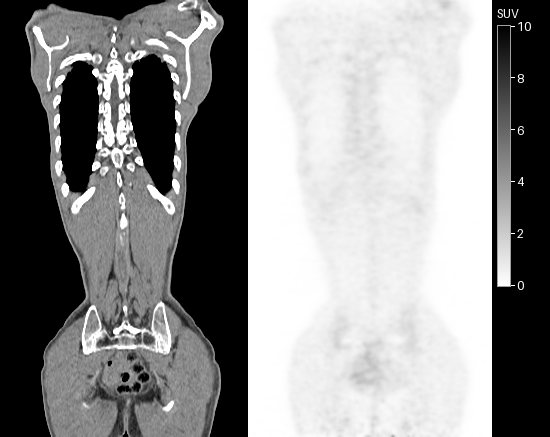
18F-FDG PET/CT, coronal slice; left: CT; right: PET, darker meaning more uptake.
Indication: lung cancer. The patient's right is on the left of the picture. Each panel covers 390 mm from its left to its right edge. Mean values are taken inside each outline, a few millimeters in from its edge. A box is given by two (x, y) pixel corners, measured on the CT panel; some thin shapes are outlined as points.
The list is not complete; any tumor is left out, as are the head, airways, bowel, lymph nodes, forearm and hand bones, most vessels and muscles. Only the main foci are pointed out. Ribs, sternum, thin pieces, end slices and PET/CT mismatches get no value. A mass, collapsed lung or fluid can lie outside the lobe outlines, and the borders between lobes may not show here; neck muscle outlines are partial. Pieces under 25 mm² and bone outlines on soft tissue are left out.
The plane lies in the back part of the trunk.
Lower lobe of the left lung, (129, 56)-(173, 188), mean SUV 0.4. The lower lobe of the right lung is at (60, 83)-(97, 188), mean SUV 0.5. Upper lobe of the right lung, (63, 62)-(95, 93), mean SUV 0.5. The left paraspinal muscles are at (123, 169)-(165, 325) and (115, 30)-(133, 57), mean SUV 0.6. The right paraspinal muscles are at (77, 158)-(121, 327) and (92, 30)-(110, 65), mean SUV 0.6. The left gluteus maximus is at (136, 328)-(205, 436), mean SUV 0.6. Right gluteus maximus, (49, 323)-(114, 436), mean SUV 0.7. Left gluteus medius, (167, 309)-(182, 331), mean SUV 0.6. The left iliac bone is at (151, 302)-(170, 353), mean SUV 1.3. Left ischium at (163, 401)-(172, 410). The right iliac bone is at (82, 306)-(100, 353), mean SUV 1.3. Sacrum, (93, 321)-(157, 352), mean SUV 0.9. Left clavicle at (190, 2)-(195, 7) and (179, 4)-(183, 8). The left scapula is at outline (201, 9) (207, 11) (215, 23) (211, 29) (205, 27) (187, 49) (189, 85) (186, 97) (183, 98) (185, 86) (187, 85) (185, 47) (177, 38) (169, 38) (164, 34) (175, 32) (173, 35) (177, 38) (188, 38) (201, 22), mean SUV 0.7. The right scapula is at outline (34, 26) (37, 26) (39, 28) (45, 44) (49, 47) (54, 44) (54, 39) (56, 39) (57, 43) (59, 41) (63, 41) (64, 39) (67, 39) (69, 41) (69, 48) (65, 46) (64, 50) (52, 50) (50, 53) (50, 74) (48, 79) (48, 89) (46, 83) (49, 74) (49, 58) (48, 54) (38, 42) (38, 39) (33, 31), mean SUV 0.6. Vertebrae (parts of 11 levels), (111, 34)-(114, 42) and (111, 49)-(116, 57) and (125, 53)-(133, 61) and (93, 54)-(100, 63) and (106, 60)-(122, 72) and (99, 71)-(128, 87) and (102, 86)-(110, 100) and (118, 86)-(124, 98) and (118, 103)-(125, 123) and (103, 105)-(110, 125) and (101, 124)-(128, 145) and (123, 144)-(133, 153) and (98, 148)-(108, 155) and (112, 148)-(122, 166) and (127, 163)-(133, 170) and (99, 167)-(106, 175) and (117, 173)-(121, 185) and (120, 193)-(124, 207) and (120, 214)-(126, 226) and (123, 306)-(126, 314), mean SUV 1.3. The right ribs are at (61, 54)-(90, 68) and (91, 69)-(98, 76) and (56, 75)-(64, 87) and (97, 83)-(101, 95) and (54, 96)-(60, 108) and (98, 101)-(103, 113) and (54, 114)-(59, 127) and (98, 120)-(102, 130) and (56, 135)-(60, 151) and (96, 139)-(101, 149) and (56, 159)-(61, 173) and (91, 161)-(99, 170) and (62, 182)-(67, 194) and outline (89, 188) (94, 188) (92, 189) (91, 194) (76, 211) (73, 211) (74, 201). Left ribs at (148, 39)-(165, 48) and (134, 51)-(145, 59) and (162, 54)-(175, 67) and (127, 69)-(132, 76) and (171, 73)-(178, 83) and (124, 83)-(128, 95) and (173, 92)-(178, 102) and (124, 101)-(129, 113) and (174, 111)-(178, 125) and (126, 120)-(131, 130) and (174, 133)-(178, 147) and (129, 139)-(135, 147) and (173, 156)-(180, 170) and (135, 156)-(142, 164) and (172, 178)-(178, 192) and outline (148, 186) (157, 189) (170, 201) (173, 206) (171, 213) (165, 209) (158, 198) (154, 198).